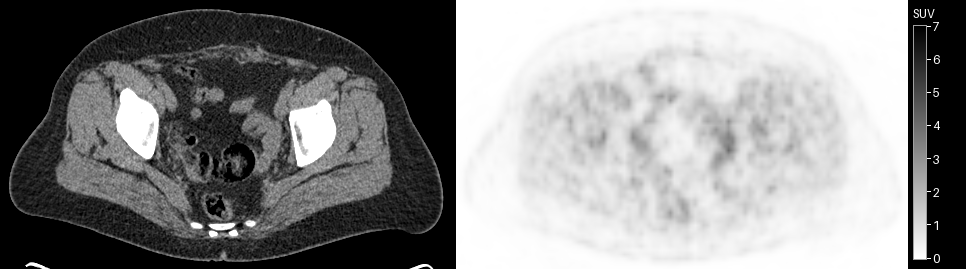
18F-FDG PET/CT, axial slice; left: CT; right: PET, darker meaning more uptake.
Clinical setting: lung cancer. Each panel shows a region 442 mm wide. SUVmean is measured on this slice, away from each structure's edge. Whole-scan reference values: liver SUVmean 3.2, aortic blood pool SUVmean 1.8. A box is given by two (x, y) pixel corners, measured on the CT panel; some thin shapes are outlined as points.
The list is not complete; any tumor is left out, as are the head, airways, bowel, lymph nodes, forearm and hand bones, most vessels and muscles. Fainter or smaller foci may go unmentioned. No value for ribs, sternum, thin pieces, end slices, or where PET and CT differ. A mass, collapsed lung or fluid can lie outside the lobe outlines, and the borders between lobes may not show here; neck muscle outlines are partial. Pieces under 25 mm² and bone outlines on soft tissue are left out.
Pelvis.
[{"structure": "left external iliac or femoral artery", "location": "(281, 82)-(294, 97)"}, {"structure": "right external iliac or femoral artery", "location": "(156, 79)-(168, 91)"}, {"structure": "left external iliac or femoral vein", "location": "(273, 93)-(286, 118)"}, {"structure": "right external iliac or femoral vein", "location": "(164, 89)-(175, 111)"}, {"structure": "left gluteus maximus", "location": "outline (380, 156) (388, 159) (389, 178) (379, 191) (324, 206) (282, 231) (264, 232) (259, 228) (273, 207) (309, 182) (363, 166)", "uptake": "mean SUV 0.9"}, {"structure": "right gluteus maximus", "location": "outline (67, 147) (82, 158) (157, 190) (182, 216) (188, 231) (175, 234) (120, 203) (64, 185) (59, 178) (58, 166)", "uptake": "mean SUV 0.8"}, {"structure": "left gluteus medius", "location": "(341, 93)-(380, 165)", "uptake": "mean SUV 1.1"}, {"structure": "right gluteus medius", "location": "(69, 87)-(100, 155)", "uptake": "mean SUV 1.1"}, {"structure": "left gluteus minimus", "location": "(323, 98)-(354, 163)", "uptake": "mean SUV 1.4"}, {"structure": "right gluteus minimus", "location": "(95, 90)-(129, 151)", "uptake": "mean SUV 1.3"}, {"structure": "left iliopsoas muscle", "location": "(290, 72)-(339, 105)", "uptake": "mean SUV 1.4"}, {"structure": "right iliopsoas muscle", "location": "(115, 67)-(162, 106)", "uptake": "mean SUV 1.3"}, {"structure": "left iliac bone and acetabulum", "location": "(289, 99)-(335, 166)", "uptake": "mean SUV 1.6"}, {"structure": "right iliac bone and acetabulum", "location": "(116, 89)-(157, 158)", "uptake": "mean SUV 1.6"}, {"structure": "sacrum", "location": "(209, 224)-(237, 235) and (246, 219)-(254, 226) and (192, 223)-(202, 228)"}]